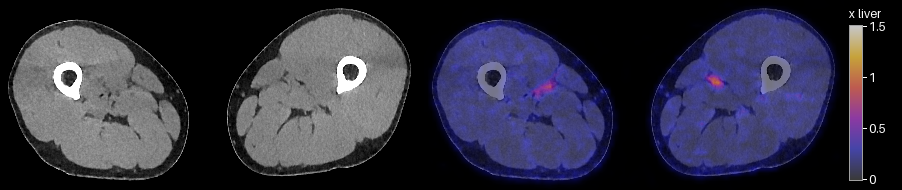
[18F]FDG PET/CT, axial slice; left: CT; right: fused PET/CT.
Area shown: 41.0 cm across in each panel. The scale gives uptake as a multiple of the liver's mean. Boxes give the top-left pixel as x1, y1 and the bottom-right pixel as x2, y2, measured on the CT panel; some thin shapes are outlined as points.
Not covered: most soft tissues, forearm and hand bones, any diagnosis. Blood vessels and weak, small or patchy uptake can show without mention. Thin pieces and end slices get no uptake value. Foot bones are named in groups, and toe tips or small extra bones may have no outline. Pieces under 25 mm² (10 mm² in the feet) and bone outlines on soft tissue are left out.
Thigh level.
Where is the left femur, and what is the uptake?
At x1=336 y1=54 x2=366 y2=92; mean uptake 0.1 times the liver's.
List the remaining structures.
Right femur: x1=52 y1=61 x2=82 y2=98; mean uptake 0.1 times the liver's